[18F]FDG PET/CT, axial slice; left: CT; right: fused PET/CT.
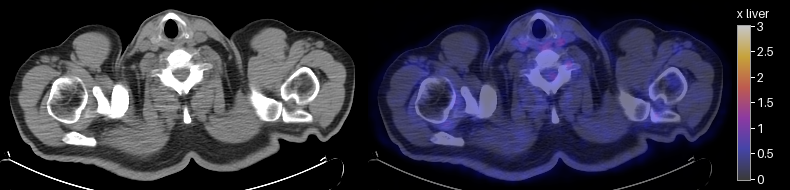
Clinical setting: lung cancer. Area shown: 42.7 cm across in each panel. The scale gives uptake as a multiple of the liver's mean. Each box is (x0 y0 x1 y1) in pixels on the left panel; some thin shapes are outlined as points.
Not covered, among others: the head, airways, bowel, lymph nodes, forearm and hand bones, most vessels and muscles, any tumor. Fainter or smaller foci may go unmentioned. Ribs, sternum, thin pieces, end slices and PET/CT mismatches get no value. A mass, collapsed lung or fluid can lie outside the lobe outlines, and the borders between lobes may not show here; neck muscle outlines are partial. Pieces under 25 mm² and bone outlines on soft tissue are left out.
Lower neck and top of the chest.
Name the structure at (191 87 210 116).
Left deep back muscles, mean uptake 0.4 times the liver's.
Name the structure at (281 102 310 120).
Left scapula.
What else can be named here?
Right thyroid lobe: (151 36 157 43)
Right scapula: (83 87 109 117) and (64 131 94 144)
Vertebrae (parts of three levels): (168 50 190 63) and (151 63 211 94) and (184 109 190 123)
Left humerus: (281 67 318 106); mean uptake 0.4 times the liver's
Right clavicle: (106 86 127 118); mean uptake 0.2 times the liver's
Right deep back muscles: (153 87 177 119); mean uptake 0.4 times the liver's
Left clavicle: (251 91 281 119); mean uptake 0.3 times the liver's
Right humerus: (47 77 87 122); mean uptake 0.2 times the liver's